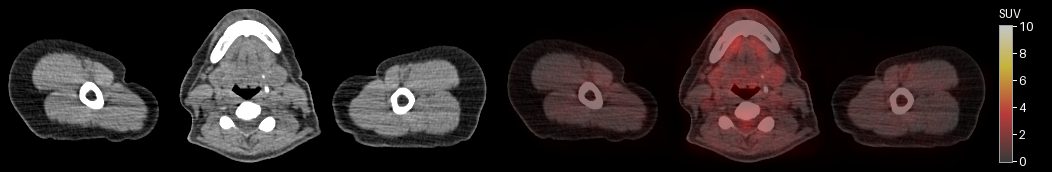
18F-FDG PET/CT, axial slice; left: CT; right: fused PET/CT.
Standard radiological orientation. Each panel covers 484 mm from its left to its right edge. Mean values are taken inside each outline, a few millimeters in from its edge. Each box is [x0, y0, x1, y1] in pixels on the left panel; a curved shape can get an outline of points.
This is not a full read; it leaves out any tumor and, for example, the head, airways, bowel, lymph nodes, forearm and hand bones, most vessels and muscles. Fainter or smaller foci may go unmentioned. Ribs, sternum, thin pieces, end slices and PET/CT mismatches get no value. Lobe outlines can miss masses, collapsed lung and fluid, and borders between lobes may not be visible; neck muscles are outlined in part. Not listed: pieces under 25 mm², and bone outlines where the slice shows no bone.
Level of the middle cervical spine.
| Structure | Location | Uptake |
|---|---|---|
| left humerus | [391, 87, 414, 113] | SUVmean 1.0 |
| right humerus | [79, 81, 102, 108] | SUVmean 0.8 |
| cervical vertebrae (parts of two levels) | [236, 102, 258, 118] and [221, 117, 233, 125] and [259, 117, 273, 129] and [221, 123, 229, 127] | - |
A focus of increased uptake lies at the level of the middle of the neck, over 4 cm in front of the spine, at [232, 39, 239, 49]; peak SUV 3.3 in this picture.